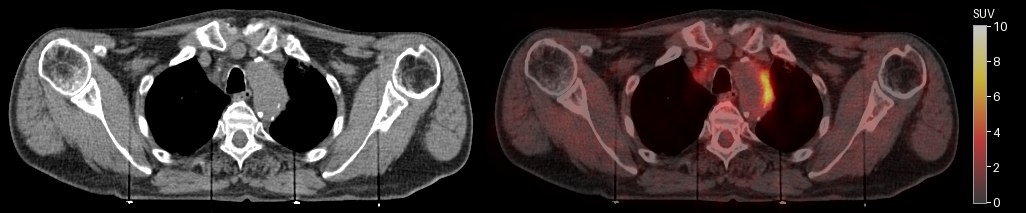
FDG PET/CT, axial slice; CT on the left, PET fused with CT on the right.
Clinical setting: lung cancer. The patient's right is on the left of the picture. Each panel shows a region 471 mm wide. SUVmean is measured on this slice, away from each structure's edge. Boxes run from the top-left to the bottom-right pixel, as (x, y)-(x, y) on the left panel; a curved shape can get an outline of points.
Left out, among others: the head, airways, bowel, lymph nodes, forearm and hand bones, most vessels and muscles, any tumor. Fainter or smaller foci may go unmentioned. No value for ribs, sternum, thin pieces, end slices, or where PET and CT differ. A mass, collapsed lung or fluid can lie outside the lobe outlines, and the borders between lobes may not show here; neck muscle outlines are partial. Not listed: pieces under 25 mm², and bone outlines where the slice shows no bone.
Chest.
Structures:
Left lower lobe: (271, 124)-(317, 150)
Left upper lobe: (274, 59)-(334, 141); SUVmean about 0.6
Right upper lobe: (146, 59)-(228, 153); SUVmean about 0.4
Aorta: (248, 65)-(287, 119); SUVmean about 1.4 outside the focus
Left deep back muscles: (246, 154)-(279, 176); SUVmean about 0.7
Right deep back muscles: (204, 153)-(236, 178); SUVmean about 0.7
Left clavicle: (258, 27)-(278, 51); SUVmean about 1.3
Right clavicle: (192, 21)-(225, 49); SUVmean about 1.7
Left humerus: (392, 45)-(439, 99); SUVmean about 0.5
Right humerus: (39, 39)-(91, 95); SUVmean about 0.4
Left scapula: outline (389, 81) (406, 98) (406, 105) (383, 133) (376, 131) (369, 137) (340, 172) (324, 177) (325, 171) (337, 170) (362, 144); SUVmean about 1.3
Right scapula: outline (92, 76) (100, 91) (101, 108) (109, 130) (132, 160) (148, 167) (150, 173) (134, 166) (116, 146) (101, 121) (71, 99) and (94, 46)-(105, 54); SUVmean about 1.1
Sternum: (244, 22)-(267, 34)
Vertebrae (parts of two levels): (224, 102)-(256, 121) and (220, 124)-(263, 167); SUVmean about 2.0
Right ribs: (169, 48)-(194, 66) and (140, 76)-(153, 93) and (140, 117)-(146, 136) and (215, 122)-(223, 136) and (154, 150)-(171, 163)
Left ribs: (286, 39)-(308, 61) and (326, 74)-(339, 93) and (334, 117)-(342, 136) and (256, 124)-(271, 140) and (304, 150)-(325, 161)
There is a focus of increased uptake at the edge of the aorta (peak SUV 8.1 in this picture), at (269, 63)-(287, 105). There is a focus of increased uptake in the chest, right of the midline, next to the right upper lobe (peak SUV 3.4 in this picture), at (208, 60)-(228, 79).